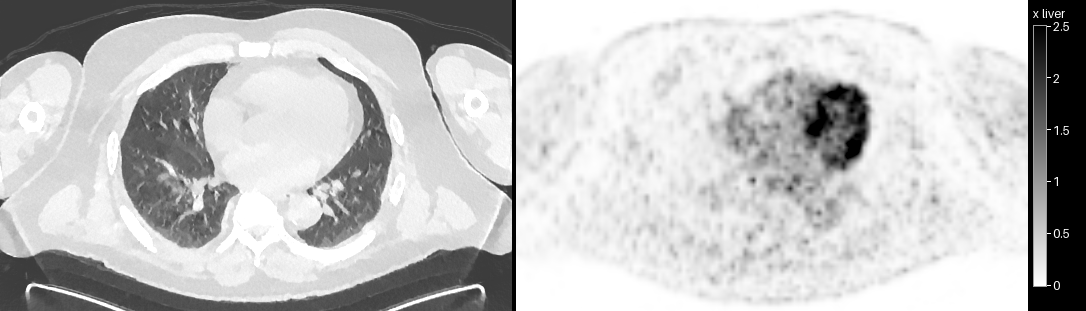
FDG PET/CT, axial view (lung window); left: CT; right: PET, darker meaning more uptake.
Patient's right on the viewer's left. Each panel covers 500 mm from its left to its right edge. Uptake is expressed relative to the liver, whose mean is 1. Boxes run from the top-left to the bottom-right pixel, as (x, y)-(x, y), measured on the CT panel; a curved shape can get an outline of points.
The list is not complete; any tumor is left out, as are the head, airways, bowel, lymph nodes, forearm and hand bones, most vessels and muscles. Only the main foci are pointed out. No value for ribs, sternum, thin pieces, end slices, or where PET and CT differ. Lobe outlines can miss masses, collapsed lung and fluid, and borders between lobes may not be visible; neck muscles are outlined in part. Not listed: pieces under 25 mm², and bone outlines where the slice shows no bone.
Chest.
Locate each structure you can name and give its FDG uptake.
| Structure | Location | Uptake |
|---|---|---|
| left lower lobe | (298, 154)-(392, 247) | - |
| right lower lobe | (120, 137)-(238, 248) | - |
| right middle lobe | (121, 62)-(228, 159) | - |
| left upper lobe | outline (322, 57) (336, 68) (360, 77) (374, 91) (383, 111) (392, 154) (368, 153) (341, 162) (364, 128) (364, 105) (359, 98) (358, 86) (327, 67) | mean uptake 0.2 times the liver's |
| myocardium | outline (318, 77) (330, 78) (339, 84) (348, 100) (348, 137) (339, 156) (328, 163) (320, 163) (315, 157) (334, 142) (337, 134) (338, 106) (334, 95) (328, 89) (317, 89) (308, 98) (302, 116) (296, 122) (284, 119) (280, 114) (298, 89) | mean uptake 1.9 times the liver's |
| left atrium | (226, 141)-(314, 189) | mean uptake 0.8 times the liver's |
| right atrium | (203, 98)-(245, 152) | mean uptake 0.9 times the liver's |
| left ventricle | (275, 90)-(337, 156) | mean uptake 1.7 times the liver's |
| right ventricle | (238, 67)-(310, 112) | mean uptake 0.8 times the liver's |
| aorta | (288, 195)-(320, 227) and (249, 119)-(268, 138) | mean uptake 0.8 times the liver's |
| left deep back muscles | (263, 246)-(307, 274) | mean uptake 0.3 times the liver's |
| right deep back muscles | (212, 247)-(251, 274) | mean uptake 0.4 times the liver's |
| left humerus | (465, 89)-(489, 116) | mean uptake 0.3 times the liver's |
| right humerus | (18, 102)-(43, 131) | mean uptake 0.2 times the liver's |
| sternum | (237, 42)-(270, 56) | - |
| vertebrae (parts of three levels) | (235, 193)-(277, 228) and (263, 230)-(276, 239) and (241, 232)-(253, 239) and (240, 237)-(273, 256) and (254, 257)-(259, 266) | - |
| right ribs | outline (163, 66) (165, 66) (163, 67) (163, 72) (168, 73) (168, 77) (137, 94) (138, 87) (157, 70) (162, 69) and (107, 132)-(117, 174) and outline (121, 207) (125, 207) (145, 230) (156, 251) (147, 248) (132, 233) (121, 216) and (209, 223)-(240, 255) | - |
| left ribs | (338, 58)-(367, 80) and (391, 115)-(402, 145) and (389, 173)-(404, 205) and outline (279, 220) (296, 241) (320, 250) (339, 249) (369, 232) (373, 232) (373, 237) (367, 245) (345, 259) (323, 261) (294, 252) (276, 229) | - |